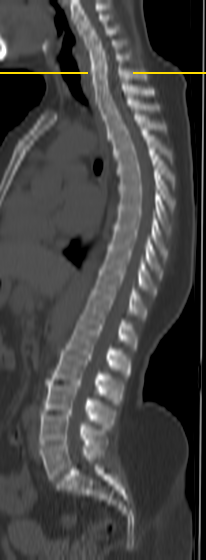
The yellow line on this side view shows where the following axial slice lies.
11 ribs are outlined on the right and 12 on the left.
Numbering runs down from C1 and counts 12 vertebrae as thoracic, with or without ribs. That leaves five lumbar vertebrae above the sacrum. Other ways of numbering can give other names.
The slice is at C7.
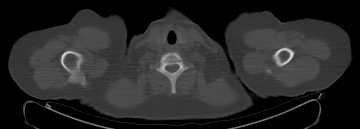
Axial CT, bone window.
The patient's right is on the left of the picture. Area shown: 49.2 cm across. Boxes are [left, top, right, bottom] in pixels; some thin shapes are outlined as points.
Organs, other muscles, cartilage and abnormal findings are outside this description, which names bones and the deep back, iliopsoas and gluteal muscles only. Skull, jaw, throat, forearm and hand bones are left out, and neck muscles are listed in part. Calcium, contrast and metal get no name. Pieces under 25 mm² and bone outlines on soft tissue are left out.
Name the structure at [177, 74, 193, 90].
Left paraspinal muscles (part).
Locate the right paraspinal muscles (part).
At [149, 74, 168, 90].
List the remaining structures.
Right scapula: [69, 72, 84, 83]
Right humerus: [61, 50, 83, 73]
Left humerus: [273, 47, 293, 66]
C7: outline 169,53 177,54 184,65 192,64 177,76 174,92 171,92 170,79 162,72 150,67 156,64 159,66 162,56